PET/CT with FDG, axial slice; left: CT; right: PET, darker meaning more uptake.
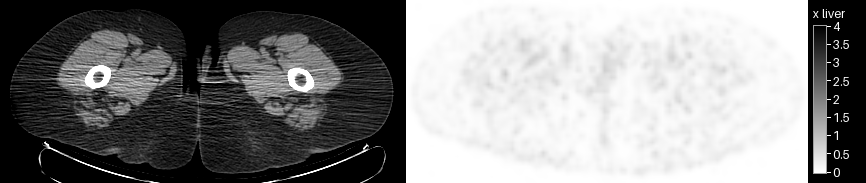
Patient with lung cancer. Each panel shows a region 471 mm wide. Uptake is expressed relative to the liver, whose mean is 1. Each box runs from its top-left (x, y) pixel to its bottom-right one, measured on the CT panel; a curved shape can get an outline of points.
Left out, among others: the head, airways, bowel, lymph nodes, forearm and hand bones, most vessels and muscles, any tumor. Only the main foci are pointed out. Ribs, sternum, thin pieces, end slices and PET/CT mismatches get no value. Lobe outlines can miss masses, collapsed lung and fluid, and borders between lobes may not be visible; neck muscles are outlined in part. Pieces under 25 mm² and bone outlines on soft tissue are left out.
Level of the upper thighs, below the pelvic bones.
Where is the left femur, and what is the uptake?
At (288, 67) to (313, 91); mean uptake 0.2 times the liver's.
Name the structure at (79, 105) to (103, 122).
Right gluteus maximus, mean uptake 0.2 times the liver's.
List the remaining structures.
Left gluteus maximus: (288, 103) to (321, 129); mean uptake 0.2 times the liver's
Right femur: (85, 65) to (110, 88); mean uptake 0.4 times the liver's